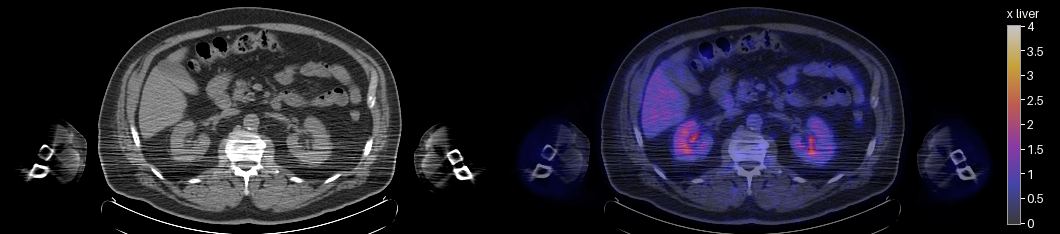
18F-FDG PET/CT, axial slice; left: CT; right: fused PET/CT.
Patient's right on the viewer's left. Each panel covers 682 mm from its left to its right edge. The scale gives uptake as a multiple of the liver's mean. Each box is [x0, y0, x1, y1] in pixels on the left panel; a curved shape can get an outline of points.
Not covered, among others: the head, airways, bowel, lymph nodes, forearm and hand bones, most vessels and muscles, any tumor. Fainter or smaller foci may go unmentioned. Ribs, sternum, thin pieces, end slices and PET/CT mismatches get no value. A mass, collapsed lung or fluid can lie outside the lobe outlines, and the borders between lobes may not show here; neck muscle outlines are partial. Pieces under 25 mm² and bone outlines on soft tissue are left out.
Abdominal level.
Structures:
Gallbladder: [157, 59, 197, 93]; mean uptake 0.6 times the liver's
Left kidney: [287, 117, 331, 165]; mean uptake 1.1 times the liver's
Right kidney: [170, 120, 209, 161]; mean uptake 1.5 times the liver's
Liver: [139, 65, 186, 137] and [167, 48, 186, 62]; here 1.1 times the whole liver's mean
Pancreas: [232, 80, 253, 102]; mean uptake 0.7 times the liver's
Aorta: [244, 114, 258, 129]; mean uptake 0.7 times the liver's
Inferior vena cava: [222, 108, 238, 116]
Left deep back muscles: [251, 175, 308, 209]; mean uptake 0.3 times the liver's
Right deep back muscles: [185, 178, 242, 208]; mean uptake 0.3 times the liver's
Left psoas: [266, 149, 271, 162]
Right psoas: [219, 148, 226, 164]
Vertebra: [225, 139, 264, 162] and outline 258,164 261,168 255,171 256,174 250,174 248,176 245,190 244,177 235,174 232,166 247,172
Right ribs: [132, 128, 138, 145] and [152, 169, 162, 178] and [189, 179, 199, 182]
Left ribs: [365, 140, 371, 154] and [325, 175, 339, 183] and [291, 177, 302, 182]
On PET there is increased uptake at [306, 137, 310, 141] and [306, 148, 310, 153], in or next to the left kidney (highest among them: peak uptake 2.5 times the liver's mean). Increased uptake in or close to the right kidney lies at [181, 144, 185, 151] and [188, 135, 193, 140]; brightest of these: peak uptake 2.5 times the liver's mean.